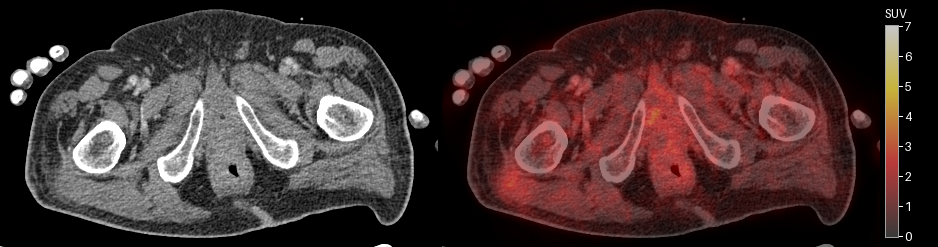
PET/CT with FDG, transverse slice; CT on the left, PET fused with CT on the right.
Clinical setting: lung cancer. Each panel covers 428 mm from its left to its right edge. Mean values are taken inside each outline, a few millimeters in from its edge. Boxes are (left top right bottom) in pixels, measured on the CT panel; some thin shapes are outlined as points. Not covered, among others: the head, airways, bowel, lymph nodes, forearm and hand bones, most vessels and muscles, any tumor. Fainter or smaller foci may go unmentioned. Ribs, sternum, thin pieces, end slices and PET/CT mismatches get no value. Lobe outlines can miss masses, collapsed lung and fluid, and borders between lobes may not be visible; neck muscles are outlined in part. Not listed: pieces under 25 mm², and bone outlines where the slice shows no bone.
Pelvis.
On this slice:
- Left gluteus maximus: (292 142 388 189); mean SUV 1.0
- Right gluteus maximus: (58 174 205 219); mean SUV 1.5
- Left iliopsoas muscle: (310 79 329 99); mean SUV 1.5
- Right iliopsoas muscle: (104 102 126 122); mean SUV 1.4
- Left ischiopubic ramus and ischium: outline 235,96 248,103 264,130 278,139 294,140 297,145 294,166 276,166 267,159 239,115; mean SUV 1.1
- Right ischiopubic ramus and ischium: (158 100 203 181); mean SUV 1.2
- Left femur: (317 95 373 141); mean SUV 1.2
- Right femur: (72 120 125 173); mean SUV 1.3